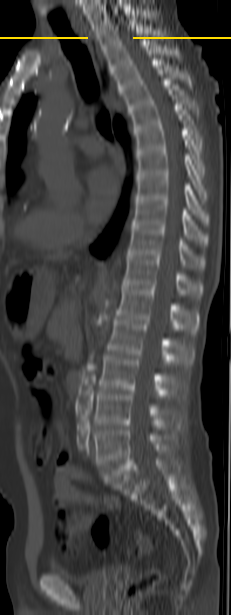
The yellow line on this side view shows where the following axial slice lies.
The line runs through the body of T2.
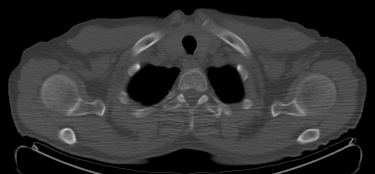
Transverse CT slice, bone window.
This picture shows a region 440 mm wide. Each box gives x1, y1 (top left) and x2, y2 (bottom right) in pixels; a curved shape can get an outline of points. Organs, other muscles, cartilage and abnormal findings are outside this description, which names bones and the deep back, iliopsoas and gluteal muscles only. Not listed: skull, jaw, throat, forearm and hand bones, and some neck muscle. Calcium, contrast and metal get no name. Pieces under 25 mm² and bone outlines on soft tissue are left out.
Labeled structures:
T2 vertebra: x1=178 y1=69 x2=206 y2=91 and x1=190 y1=117 x2=192 y2=127
Part of T3: x1=164 y1=94 x2=184 y2=110 and x1=207 y1=105 x2=219 y2=115 and x1=198 y1=95 x2=207 y2=103
Left 1st rib: x1=237 y1=65 x2=247 y2=79
Left 2nd rib: x1=242 y1=100 x2=251 y2=108
Left 3rd rib: x1=218 y1=103 x2=229 y2=114
Right 1st rib: x1=128 y1=56 x2=139 y2=75
Right 2nd rib: x1=120 y1=92 x2=128 y2=103
Right 3rd rib: x1=133 y1=107 x2=153 y2=116 and x1=162 y1=91 x2=175 y2=102
Left clavicle: outline 206,23 239,37 249,49 250,54 247,58
Right clavicle: x1=131 y1=33 x2=161 y2=56
Left humerus: x1=295 y1=74 x2=335 y2=115
Right humerus: x1=41 y1=74 x2=79 y2=114
Left scapula: x1=271 y1=98 x2=306 y2=116 and x1=298 y1=128 x2=320 y2=142
Right scapula: x1=68 y1=97 x2=105 y2=115 and x1=57 y1=128 x2=75 y2=143
Left deep back muscles: x1=196 y1=110 x2=216 y2=132
Right deep back muscles: x1=162 y1=109 x2=186 y2=130